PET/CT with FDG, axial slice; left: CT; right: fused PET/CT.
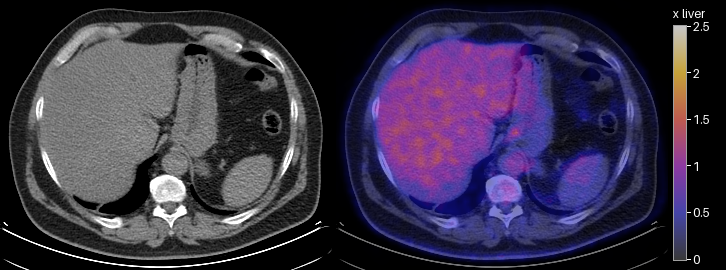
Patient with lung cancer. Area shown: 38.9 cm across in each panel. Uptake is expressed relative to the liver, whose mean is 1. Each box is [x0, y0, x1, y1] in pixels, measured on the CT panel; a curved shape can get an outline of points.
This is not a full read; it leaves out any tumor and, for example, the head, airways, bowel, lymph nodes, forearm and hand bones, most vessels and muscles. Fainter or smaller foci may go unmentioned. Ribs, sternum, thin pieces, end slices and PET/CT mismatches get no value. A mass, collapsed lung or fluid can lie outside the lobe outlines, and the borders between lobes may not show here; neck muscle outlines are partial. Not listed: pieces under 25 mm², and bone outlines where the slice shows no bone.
Level of the lung bases and upper abdomen.
Outlined structures:
Liver: [43, 39, 184, 201]; here 1.0 times the whole liver's mean
Left lower lobe: [192, 188, 229, 214]
Right lower lobe: outline 151,157 155,157 147,166 147,193 144,201 126,214 111,215 100,211 98,207 127,195 136,183 139,167 and [78, 199, 96, 207]; mean uptake 0.4 times the liver's
Left upper lobe: [246, 52, 268, 63]
Spleen: [221, 155, 272, 205]; mean uptake 0.6 times the liver's
Stomach: [170, 42, 217, 156]; mean uptake 0.6 times the liver's
Aorta: [161, 152, 187, 175]; mean uptake 0.8 times the liver's
Inferior vena cava: [137, 139, 146, 148]
Left deep back muscles: [175, 217, 219, 239]; mean uptake 0.3 times the liver's
Right deep back muscles: [120, 219, 166, 240]; mean uptake 0.3 times the liver's
Vertebrae (parts of two levels): [151, 175, 184, 202] and [155, 206, 163, 211] and [177, 206, 183, 210] and [153, 210, 185, 225]
Right ribs: [36, 97, 42, 118] and [42, 152, 59, 185] and [97, 218, 121, 227]
Left ribs: [267, 54, 283, 70] and [291, 99, 296, 118] and [281, 148, 293, 174] and [222, 210, 254, 223]